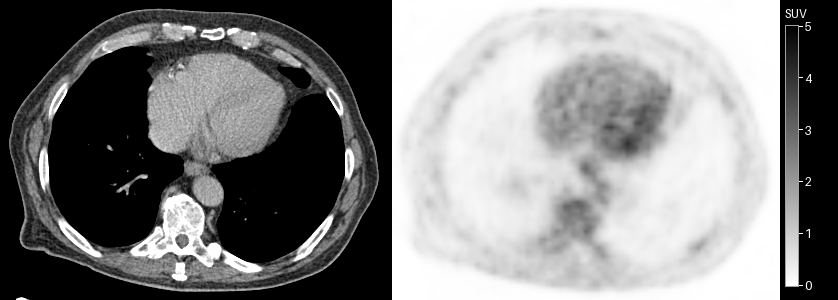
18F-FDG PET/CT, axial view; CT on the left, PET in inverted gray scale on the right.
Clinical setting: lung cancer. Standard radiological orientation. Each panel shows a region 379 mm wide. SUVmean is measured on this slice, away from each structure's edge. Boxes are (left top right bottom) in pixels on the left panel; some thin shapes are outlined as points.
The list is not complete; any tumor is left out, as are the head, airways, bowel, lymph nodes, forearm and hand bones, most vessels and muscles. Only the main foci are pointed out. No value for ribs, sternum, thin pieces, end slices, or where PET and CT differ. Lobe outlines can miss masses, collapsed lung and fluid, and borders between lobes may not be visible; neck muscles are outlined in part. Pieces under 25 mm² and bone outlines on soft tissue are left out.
Chest.
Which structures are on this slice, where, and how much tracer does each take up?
Anatomy and uptake:
Left lower lobe: (214 95 343 262); SUVmean 0.3
Right lower lobe: (49 70 182 246); SUVmean 0.4
Right middle lobe: (83 47 150 76); SUVmean 0.2
Myocardium: outline 272,80 285,89 288,105 270,142 253,156 242,159 217,154 212,146 237,147 253,141 271,120 280,102 280,93 274,89 261,89 249,94 211,124 208,142 201,134 204,112 246,84; SUVmean 2.2
Right atrium: (146 73 197 151); SUVmean 1.9
Left ventricle: (209 90 279 146); SUVmean 2.8
Right ventricle: (177 53 271 116); SUVmean 1.8
Aorta: (194 175 223 206); SUVmean 1.8
Inferior vena cava: (167 144 185 152)
Left deep back muscles: (186 260 233 280); SUVmean 1.0
Right deep back muscles: (126 257 174 276); SUVmean 1.0
Sternum: (201 28 224 39)
Vertebrae (parts of two levels): (149 195 213 265) and (174 263 185 279); SUVmean 2.2
Right ribs: (101 43 111 52) and (49 86 66 116) and (40 150 48 189) and outline 60,221 68,224 92,249 99,252 100,256 87,253 85,249 70,240 61,229 and (130 228 162 255)
Left ribs: (328 89 342 116) and (344 150 353 179) and outline 329,217 331,217 330,225 314,244 310,253 294,260 298,249 and (210 243 221 256) and (224 252 259 271)